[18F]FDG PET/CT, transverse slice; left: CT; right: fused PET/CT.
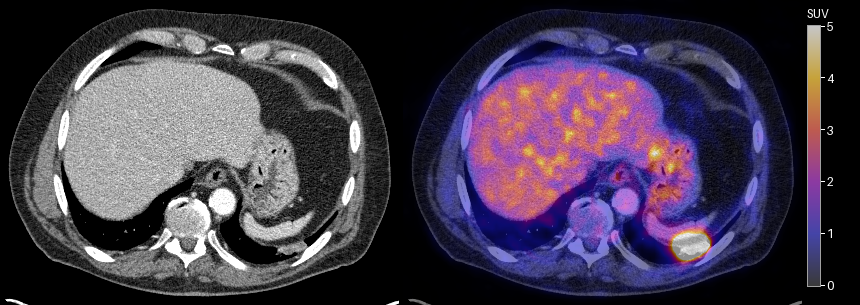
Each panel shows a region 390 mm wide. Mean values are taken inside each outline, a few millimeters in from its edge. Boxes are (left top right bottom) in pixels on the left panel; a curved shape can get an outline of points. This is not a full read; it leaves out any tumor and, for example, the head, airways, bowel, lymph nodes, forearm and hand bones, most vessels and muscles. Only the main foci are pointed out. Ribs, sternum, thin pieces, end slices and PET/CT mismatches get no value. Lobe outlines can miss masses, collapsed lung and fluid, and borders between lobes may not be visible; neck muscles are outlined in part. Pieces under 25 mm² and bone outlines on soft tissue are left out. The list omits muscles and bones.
Level of the lung bases and upper abdomen.
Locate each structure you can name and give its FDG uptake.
[{"structure": "liver", "location": "(65 58 262 218)", "uptake": "mean SUV 2.5"}, {"structure": "lower lobe of the left lung", "location": "outline 237,209 236,224 242,233 260,247 274,248 274,255 284,255 285,258 253,262 232,250 220,228 and (305 215 334 245)"}, {"structure": "lower lobe of the right lung", "location": "outline 63,172 77,202 86,211 108,222 131,219 145,211 163,192 189,179 191,184 168,200 162,211 161,224 141,244 125,250 106,250 92,244 75,225 66,198", "uptake": "mean SUV 1.0"}, {"structure": "middle lobe of the right lung", "location": "outline 142,42 159,47 143,48 130,56 105,64 112,55"}, {"structure": "spleen", "location": "(245 212 311 239)", "uptake": "mean SUV 1.9"}, {"structure": "stomach with its contents", "location": "(245 134 298 216)", "uptake": "mean SUV 2.3; within 1 cm of its outline or inside it: peak above the display maximum of SUV 5"}, {"structure": "aorta", "location": "(209 188 234 214)", "uptake": "mean SUV 1.8"}, {"structure": "IVC", "location": "(166 166 184 182)"}]
A focus of increased uptake lies in the chest, left of the midline, next to the spleen and the lower lobe of the left lung, at (269 232 307 261); peak above the display maximum of SUV 5.